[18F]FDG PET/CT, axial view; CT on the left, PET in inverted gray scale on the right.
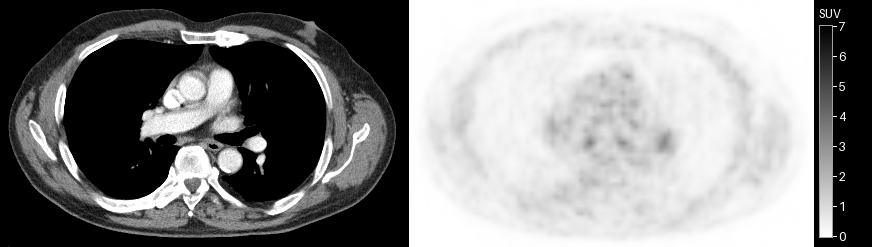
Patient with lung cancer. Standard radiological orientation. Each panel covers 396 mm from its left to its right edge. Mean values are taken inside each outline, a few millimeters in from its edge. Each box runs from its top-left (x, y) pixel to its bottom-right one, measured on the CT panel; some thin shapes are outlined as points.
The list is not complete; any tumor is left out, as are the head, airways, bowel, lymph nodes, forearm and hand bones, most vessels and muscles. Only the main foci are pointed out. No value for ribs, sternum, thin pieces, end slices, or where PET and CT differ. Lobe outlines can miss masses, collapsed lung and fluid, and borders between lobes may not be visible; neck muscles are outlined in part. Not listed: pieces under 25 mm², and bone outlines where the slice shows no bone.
The slice passes through the chest.
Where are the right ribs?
At (79, 36) to (115, 58) and (56, 86) to (64, 123) and (59, 142) to (78, 180) and outline (171, 168) (175, 175) (174, 184) (150, 208) (113, 211) (97, 202) (99, 198) (117, 201) (144, 198) (167, 179).
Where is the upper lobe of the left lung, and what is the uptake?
At (210, 42) to (324, 160); mean SUV 0.4.
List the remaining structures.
Vertebrae (parts of two levels): (185, 147) to (210, 177) and (176, 150) to (183, 166) and outline (179, 173) (193, 175) (188, 175) (183, 179) (183, 185) (189, 192) (181, 191) (171, 198) (166, 205) (158, 206) (165, 193) (178, 185) and (198, 181) to (207, 191) and (184, 192) to (203, 208)
Lower lobe of the left lung: (225, 147) to (315, 200); mean SUV 0.5
Pulmonary artery: outline (213, 69) (226, 69) (232, 75) (229, 97) (220, 108) (184, 131) (164, 134) (145, 131) (145, 124) (154, 116) (177, 112) (203, 101) (207, 94) (207, 75) and (253, 138) to (266, 149); mean SUV 1.5
Left paraspinal muscles: (198, 199) to (237, 222); mean SUV 0.7
Right paraspinal muscles: (151, 201) to (186, 222); mean SUV 1.1
Left scapula: outline (365, 124) (369, 127) (368, 133) (355, 145) (349, 162) (338, 173) (323, 181) (326, 174) (340, 168) (348, 159) (353, 144) (353, 135)
Lower lobe of the right lung: (73, 138) to (177, 198); mean SUV 0.6
Right scapula: outline (30, 121) (34, 122) (41, 130) (54, 158) (51, 158) (46, 153) (33, 136)
Left ribs: outline (288, 46) (300, 50) (317, 64) (329, 89) (330, 106) (325, 100) (315, 73) and outline (328, 139) (330, 141) (329, 160) (320, 177) (313, 183) (322, 150) and outline (214, 169) (217, 171) (218, 184) (243, 206) (232, 204) (211, 186) (209, 178) and (267, 193) to (301, 214)
Upper lobe of the right lung: (73, 41) to (201, 145) and (68, 138) to (96, 151) and (64, 112) to (66, 128); mean SUV 0.4
Aorta: (178, 75) to (204, 100) and (218, 149) to (243, 172); mean SUV 1.4
Middle lobe of the right lung: (65, 75) to (118, 145)
Sternum: (181, 30) to (219, 43)